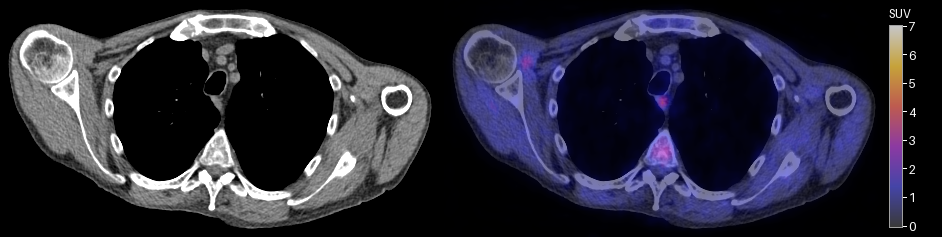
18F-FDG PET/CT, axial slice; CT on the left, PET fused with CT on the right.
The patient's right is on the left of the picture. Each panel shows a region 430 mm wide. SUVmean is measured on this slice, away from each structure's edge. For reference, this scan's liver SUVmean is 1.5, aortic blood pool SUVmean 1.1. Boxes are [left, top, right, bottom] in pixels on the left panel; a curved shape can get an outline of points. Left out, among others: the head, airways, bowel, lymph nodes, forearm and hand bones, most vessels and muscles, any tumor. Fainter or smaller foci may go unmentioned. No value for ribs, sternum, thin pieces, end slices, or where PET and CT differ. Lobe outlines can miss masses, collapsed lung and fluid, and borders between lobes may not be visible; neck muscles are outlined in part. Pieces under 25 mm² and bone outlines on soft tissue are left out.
Thoracic level.
| Structure | Location | Uptake |
|---|---|---|
| lower lobe of the left lung | [226, 123, 317, 190] | mean SUV 0.3, well below the liver |
| lower lobe of the right lung | outline 204,141 185,170 176,176 154,179 135,167 135,164 179,154 | mean SUV 0.3, well below the liver |
| upper lobe of the left lung | [226, 35, 331, 145] | mean SUV 0.2, well below the liver |
| upper lobe of the right lung | [114, 38, 219, 165] | mean SUV 0.3, well below the liver |
| left paraspinal muscles | [218, 189, 243, 207] | mean SUV 0.8 |
| right paraspinal muscles | [181, 186, 208, 204] | mean SUV 0.7 |
| left humerus | [381, 84, 411, 115] | mean SUV 0.5 |
| right humerus | [20, 31, 72, 83] | mean SUV 0.4 |
| left scapula | outline 346,151 354,156 354,164 348,173 330,180 300,203 288,202 290,197 302,199 318,189 | mean SUV 1.0 |
| right scapula | outline 72,69 78,77 79,113 90,149 103,168 113,175 122,176 122,180 116,180 100,168 85,142 75,112 52,90 52,85 | mean SUV 0.7 |
| sternum | [194, 15, 252, 34] | - |
| vertebrae (parts of two levels) | [200, 131, 233, 167] and [200, 171, 210, 180] and [218, 172, 233, 182] and [201, 178, 228, 210] and [181, 180, 199, 190] and [231, 185, 245, 196] | mean SUV 2.2 |
| right ribs | [171, 24, 185, 40] and [137, 38, 153, 50] and [109, 66, 120, 80] and [106, 100, 113, 116] and [110, 134, 122, 153] and outline 197,161 198,167 177,187 147,188 132,179 134,172 150,180 171,180 189,170 | - |
| left ribs | [266, 23, 274, 36] and [301, 41, 316, 56] and [329, 75, 340, 90] and [328, 115, 336, 134] and [304, 155, 319, 174] and outline 235,169 251,185 261,191 279,191 288,194 276,199 252,196 243,186 | - |
Focal uptake in the chest, near the midline, next to the upper lobe of the right lung, at [216, 98, 221, 105]: SUV up to 3.3 here.